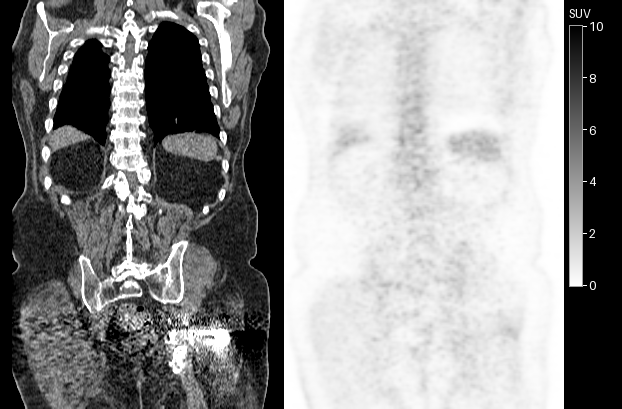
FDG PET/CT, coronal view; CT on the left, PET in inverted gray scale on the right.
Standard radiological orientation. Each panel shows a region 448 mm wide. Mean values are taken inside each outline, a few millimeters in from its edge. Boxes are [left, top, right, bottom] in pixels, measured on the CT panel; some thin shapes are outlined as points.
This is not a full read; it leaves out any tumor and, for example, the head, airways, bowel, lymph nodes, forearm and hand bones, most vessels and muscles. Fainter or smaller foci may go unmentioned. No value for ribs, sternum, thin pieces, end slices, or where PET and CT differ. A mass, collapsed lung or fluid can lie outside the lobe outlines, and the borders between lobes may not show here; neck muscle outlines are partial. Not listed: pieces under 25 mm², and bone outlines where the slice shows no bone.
The plane lies in the back part of the trunk.
| Structure | Location | Uptake |
|---|---|---|
| liver | [50, 126, 88, 151] | SUVmean 2.1 |
| left lower lobe | [145, 41, 218, 143] | SUVmean 0.5 |
| right lower lobe | [53, 53, 109, 143] | SUVmean 0.6 |
| left upper lobe | [152, 23, 200, 55] | SUVmean 0.5 |
| right upper lobe | [78, 39, 100, 52] | - |
| spleen | [161, 133, 216, 160] | SUVmean 2.4 |
| left deep back muscles | [134, 208, 178, 256] and [133, 0, 152, 22] | SUVmean 1.0 |
| right deep back muscles | [72, 197, 123, 271] and [105, 0, 123, 27] | SUVmean 0.8 |
| left gluteus maximus | [229, 296, 240, 314] | - |
| right gluteus maximus | [21, 280, 104, 408] | SUVmean 0.8 |
| left gluteus medius | [184, 244, 217, 310] | SUVmean 0.8 |
| right gluteus medius | [68, 261, 80, 288] | SUVmean 0.8 |
| left ilium | [164, 240, 187, 301] | SUVmean 1.6 |
| left hip bone | [166, 328, 192, 372] | SUVmean 1.2 |
| right ilium | [79, 255, 99, 312] | SUVmean 1.3 |
| sacrum | [98, 263, 165, 309] | SUVmean 1.3 |
| left femur | [219, 328, 228, 348] | - |
| left humerus | [221, 0, 236, 7] | - |
| left scapula | outline 198,0 219,0 224,8 229,9 228,16 223,19 223,27 228,34 230,53 230,65 224,73 224,80 229,90 228,106 224,106 223,102 221,53 218,34 211,20 197,14 | SUVmean 0.8 |
| right scapula | outline 39,2 42,2 45,22 51,32 57,32 63,26 64,28 72,26 71,31 67,33 66,31 61,31 59,35 54,35 51,39 49,55 44,62 42,80 40,80 40,75 43,70 43,62 48,53 49,34 37,12 37,4 | - |
| vertebrae (parts of 18 levels) | [127, 0, 132, 5] and [124, 9, 133, 20] and [146, 11, 153, 22] and [122, 21, 137, 31] and [105, 26, 127, 40] and [131, 28, 146, 38] and [134, 39, 139, 52] and [117, 41, 124, 52] and [119, 56, 124, 70] and [131, 58, 137, 72] and [126, 69, 128, 72] and [117, 73, 139, 87] and [117, 88, 139, 104] and [116, 105, 140, 119] and [115, 120, 142, 134] and [114, 135, 140, 151] and [115, 152, 145, 170] and [136, 169, 145, 181] and [114, 171, 128, 200] and [116, 186, 121, 198] and [138, 186, 151, 202] and [126, 195, 139, 219] and [141, 203, 146, 215] and [126, 216, 132, 230] and [126, 231, 130, 247] and [127, 248, 130, 260] and outline 124,261 130,261 134,265 143,265 143,267 142,269 136,269 135,267 123,267 115,275 115,268 121,265 | SUVmean 2.2 |
| right ribs | [87, 28, 104, 33] and [70, 39, 83, 46] and [101, 39, 112, 46] and [64, 51, 72, 59] and [111, 54, 117, 65] and [58, 66, 66, 74] and [112, 66, 116, 78] and [53, 81, 61, 91] and [112, 83, 115, 93] and [49, 99, 55, 112] and [112, 99, 115, 110] and [111, 114, 115, 123] and [45, 118, 52, 132] and [110, 131, 113, 140] and [42, 146, 48, 160] and [110, 152, 113, 162] and [103, 174, 113, 187] and [45, 176, 50, 188] and [61, 195, 69, 203] | - |
| left ribs | [157, 11, 177, 18] and [188, 24, 198, 33] and [149, 26, 156, 31] and [199, 39, 206, 46] and [140, 41, 146, 48] and [138, 54, 142, 65] and [202, 54, 207, 63] and [139, 68, 141, 78] and [206, 69, 212, 80] and [141, 84, 143, 91] and [210, 86, 216, 98] and [213, 105, 219, 117] and [141, 116, 143, 121] and [219, 131, 226, 145] and [223, 159, 228, 172] and [147, 173, 149, 179] and [219, 189, 224, 200] and [203, 206, 207, 213] | - |